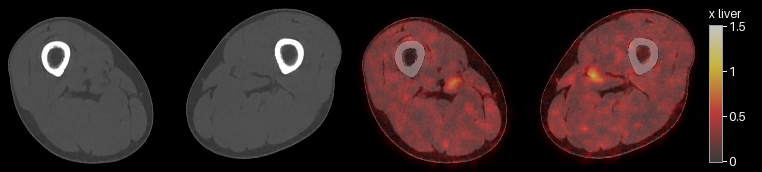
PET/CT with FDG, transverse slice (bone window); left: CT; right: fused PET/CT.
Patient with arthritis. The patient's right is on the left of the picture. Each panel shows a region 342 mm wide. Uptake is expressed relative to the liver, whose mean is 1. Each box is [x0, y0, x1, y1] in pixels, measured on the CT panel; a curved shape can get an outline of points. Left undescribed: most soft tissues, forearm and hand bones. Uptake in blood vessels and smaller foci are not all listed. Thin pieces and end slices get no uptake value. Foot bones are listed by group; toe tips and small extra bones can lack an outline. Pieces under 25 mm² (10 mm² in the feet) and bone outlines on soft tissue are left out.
The slice passes through the thighs.
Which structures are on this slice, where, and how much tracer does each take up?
On this slice:
- Left femur: [274, 37, 305, 74]; mean uptake 0.2 times the liver's
- Right femur: [40, 39, 70, 76]; mean uptake 0.1 times the liver's